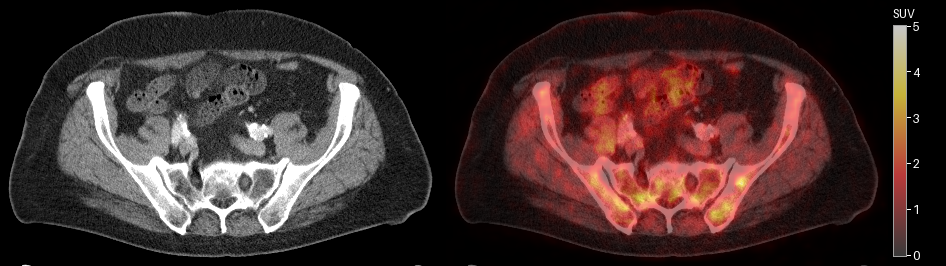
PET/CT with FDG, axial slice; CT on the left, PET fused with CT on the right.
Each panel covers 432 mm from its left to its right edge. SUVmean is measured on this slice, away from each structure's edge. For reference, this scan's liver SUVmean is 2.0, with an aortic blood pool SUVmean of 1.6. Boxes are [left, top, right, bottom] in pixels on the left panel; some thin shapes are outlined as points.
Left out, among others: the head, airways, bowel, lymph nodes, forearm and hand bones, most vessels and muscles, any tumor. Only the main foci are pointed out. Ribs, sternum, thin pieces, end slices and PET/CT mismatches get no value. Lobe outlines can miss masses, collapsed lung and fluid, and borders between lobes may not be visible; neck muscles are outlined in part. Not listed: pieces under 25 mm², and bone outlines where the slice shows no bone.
Pelvic level.
Structures:
- Left iliac artery: [249, 125, 272, 136]
- Right iliac artery: [170, 117, 186, 145]
- Left iliac vein: [235, 137, 266, 154]; SUVmean about 1.5, below the liver
- Right iliac vein: [180, 140, 191, 154]
- Left deep back muscles: [229, 212, 257, 234]; SUVmean about 1.3
- Right deep back muscles: [192, 211, 217, 234]; SUVmean about 1.2
- Left gluteus maximus: [292, 203, 342, 227]; SUVmean about 0.5
- Right gluteus maximus: outline 86,192 97,192 116,202 142,209 162,228 159,231 147,230 92,207 81,199; SUVmean about 0.7
- Left gluteus medius: outline 363,109 373,114 379,128 382,156 376,168 362,181 326,201 298,207 304,189 354,142; SUVmean about 0.8
- Right gluteus medius: outline 69,117 82,123 89,142 143,192 148,204 130,201 73,176 61,167 58,140 61,126; SUVmean about 1.0
- Right gluteus minimus: outline 84,103 88,103 95,131 111,156 107,156 96,147 87,134 83,113
- Left iliopsoas: [272, 92, 340, 162]; SUVmean about 1.1
- Right iliopsoas: [109, 109, 169, 162]; SUVmean about 1.6
- Left ilium: outline 343,82 351,83 359,91 345,142 303,185 285,221 274,230 264,231 258,214 280,188 287,165 314,162 334,139 341,119 340,83; SUVmean about 2.2
- Right ilium: outline 93,82 103,83 109,130 119,150 138,165 148,165 153,157 160,158 156,170 163,187 189,215 183,234 161,219 141,186 98,134 92,102 87,94 87,88; SUVmean about 2.0
- Sacrum: [158, 162, 283, 227]; SUVmean about 2.2